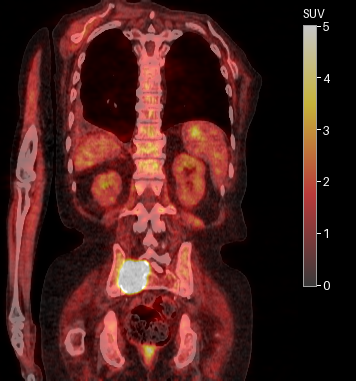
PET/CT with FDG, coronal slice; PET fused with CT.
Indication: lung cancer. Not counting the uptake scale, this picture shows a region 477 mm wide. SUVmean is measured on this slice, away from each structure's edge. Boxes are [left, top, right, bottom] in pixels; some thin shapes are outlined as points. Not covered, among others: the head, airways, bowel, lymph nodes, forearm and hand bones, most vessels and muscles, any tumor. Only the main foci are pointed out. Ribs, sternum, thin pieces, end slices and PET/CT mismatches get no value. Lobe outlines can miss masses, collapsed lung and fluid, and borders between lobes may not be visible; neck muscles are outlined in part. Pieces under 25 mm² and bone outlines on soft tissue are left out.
The plane lies in the back part of the trunk.
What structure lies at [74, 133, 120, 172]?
Liver, mean SUV 2.1.
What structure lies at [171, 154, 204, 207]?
Left kidney, mean SUV 2.1.
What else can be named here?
Right psoas muscle: [127, 184, 132, 204]
Left paraspinal muscles: [162, 220, 182, 247] and [153, 17, 171, 31]; mean SUV 1.2
Vertebrae (parts of 15 levels): [150, 11, 153, 18] and [147, 24, 154, 31] and [131, 30, 168, 44] and [140, 43, 160, 65] and [139, 66, 159, 78] and [136, 79, 160, 91] and [136, 92, 161, 106] and [136, 107, 160, 121] and [135, 124, 160, 138] and [133, 139, 164, 157] and [132, 160, 163, 177] and [135, 180, 161, 194] and [120, 203, 175, 232] and [133, 221, 135, 232] and [161, 221, 164, 230] and [143, 229, 157, 245] and [161, 242, 163, 247] and [139, 248, 167, 262]; mean SUV 2.2
Right gluteus maximus: [63, 270, 95, 320] and [79, 366, 91, 380]; mean SUV 1.2
Left gluteus maximus: [207, 276, 232, 331] and [200, 349, 224, 380]; mean SUV 1.2
Right femur: [65, 327, 84, 356]; mean SUV 1.1
Right iliac bone: [106, 244, 124, 296]; mean SUV 1.9
Left ribs: [185, 23, 205, 35] and [171, 30, 180, 40] and [211, 45, 220, 57] and [160, 45, 168, 55] and [160, 56, 164, 65] and [221, 68, 227, 78] and [226, 86, 231, 97] and [229, 107, 232, 123] and [230, 135, 234, 149] and [229, 163, 232, 177] and [221, 186, 223, 196]
Left scapula: outline 208,23 226,45 229,59 235,64 237,69 237,74 235,76 233,76 229,67 227,61 228,56 220,39 211,33
Upper lobe of the right lung: [80, 30, 130, 83]; mean SUV 0.3
Lower lobe of the left lung: [162, 34, 229, 136]; mean SUV 0.3
Right kidney: [91, 171, 121, 205]; mean SUV 2.1
Sacrum: [120, 261, 178, 294] and [152, 261, 162, 271]; mean SUV 1.9 outside the focus
Left gluteus medius: [191, 250, 203, 303]; mean SUV 1.3
Left iliac bone: [176, 242, 192, 297]; mean SUV 2.0
Right humerus: [16, 124, 36, 181]; mean SUV 0.7
Right ribs: outline 115,21 120,23 120,25 117,27 108,27 107,29 103,29 95,37 86,42 96,28 105,26 108,23 114,23 and [124, 30, 131, 38] and [134, 45, 140, 53] and [78, 54, 83, 67] and [72, 73, 78, 83] and [70, 90, 75, 102] and [68, 113, 72, 129] and [66, 137, 69, 151] and [68, 160, 71, 172] and [71, 182, 75, 190]
Right paraspinal muscles: [116, 223, 139, 256] and [129, 13, 148, 31]; mean SUV 1.2
Left psoas muscle: [164, 188, 167, 200]
Lower lobe of the right lung: [79, 53, 136, 140]; mean SUV 0.4
Left pelvic bone: [174, 313, 196, 367]; mean SUV 1.6
Right scapula: outline 110,4 112,7 109,8 107,14 86,26 78,42 71,40 72,34 79,34 82,31 83,23 88,20 87,17 89,15 97,15 101,11 105,11
Right pelvic bone: [101, 310, 124, 367]; mean SUV 1.7
Spleen: [182, 120, 227, 187]; mean SUV 1.9
Right gluteus medius: [96, 253, 112, 294]; mean SUV 1.2
Focal uptake at the edge of the sacrum, at [118, 261, 148, 294]: peak above the display maximum of SUV 5.
There is increased uptake outside the named organs at [146, 347, 151, 352] (SUV up to 4.6 here).